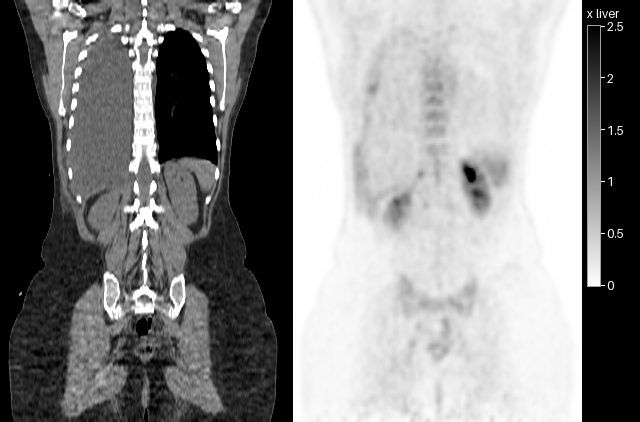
FDG PET/CT, coronal view; left: CT; right: PET, darker meaning more uptake.
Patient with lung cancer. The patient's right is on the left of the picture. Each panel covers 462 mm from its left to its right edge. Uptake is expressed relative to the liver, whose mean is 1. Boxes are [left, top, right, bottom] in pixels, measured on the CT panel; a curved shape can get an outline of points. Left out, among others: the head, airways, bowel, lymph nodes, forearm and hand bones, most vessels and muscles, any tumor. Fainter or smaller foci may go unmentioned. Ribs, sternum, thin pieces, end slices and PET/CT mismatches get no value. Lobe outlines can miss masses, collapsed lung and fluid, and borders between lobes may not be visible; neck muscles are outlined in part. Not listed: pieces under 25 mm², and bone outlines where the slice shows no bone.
The plane lies in the back part of the trunk.
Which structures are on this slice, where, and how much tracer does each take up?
Left kidney [164, 163, 197, 224]: about 1.4 x liver. Right kidney [88, 191, 119, 230]: about 1.2 x liver. Lower lobe of the left lung, [156, 53, 217, 162], about 0.3 x liver. Upper lobe of the left lung [159, 28, 207, 74]: about 0.3 x liver. The spleen is at [179, 159, 212, 193], about 0.9 x liver. Left paraspinal muscles [148, 219, 183, 290] and [147, 0, 163, 30]: about 0.3 x liver. Right paraspinal muscles [106, 228, 141, 290] and [124, 0, 140, 33]: about 0.3 x liver. Left gluteus maximus, [167, 288, 220, 412], about 0.3 x liver. Right gluteus maximus [64, 284, 124, 415]: about 0.3 x liver. The left iliac bone is at [170, 275, 184, 318], about 0.7 x liver. Right iliac bone [104, 272, 119, 318]: about 0.7 x liver. The sacrum is at [117, 284, 171, 315], about 0.7 x liver. Left clavicle at [209, 3, 218, 12]. Right clavicle: [69, 3, 85, 18]. The right humerus is at [53, 9, 60, 18]. Left scapula outline 222,28 227,28 226,40 224,41 225,87 223,108 220,105 224,90 222,44 216,37 212,37 211,33 208,33 208,31 221,31 and [226, 3, 240, 15]: about 0.2 x liver. Right scapula outline 65,28 67,28 68,31 77,31 77,37 74,37 73,40 69,41 64,53 64,65 63,66 64,87 61,94 62,105 64,106 64,115 60,115 59,103 61,99 61,91 62,90 62,66 63,65 63,56 64,55 63,34 and [53, 0, 67, 12]: about 0.3 x liver. The vertebrae (parts of 18 levels) are at [142, 0, 146, 5] and [142, 9, 146, 15] and [142, 19, 146, 27] and [125, 25, 128, 30] and [157, 25, 162, 30] and [137, 28, 152, 37] and [129, 38, 140, 46] and [147, 38, 155, 43] and [135, 50, 138, 65] and [147, 50, 151, 65] and [134, 66, 151, 80] and [134, 81, 150, 93] and [134, 94, 152, 108] and [134, 109, 154, 124] and [134, 125, 154, 140] and [132, 141, 155, 158] and [132, 159, 139, 171] and [149, 159, 156, 171] and [134, 181, 137, 190] and [150, 181, 155, 190] and outline 152,197 156,206 162,206 163,212 156,212 156,209 152,208 150,213 152,227 150,224 146,224 144,218 141,224 136,227 135,222 140,209 142,206 149,206 and [125, 200, 138, 212] and [130, 222, 134, 230] and [154, 222, 157, 227] and [142, 231, 146, 246] and [142, 253, 145, 268] and [144, 269, 146, 280], about 0.9 x liver. Right ribs at [112, 22, 120, 30] and [87, 34, 95, 43] and [122, 34, 128, 43] and [78, 50, 86, 62] and [129, 50, 133, 55] and [132, 63, 134, 68] and [75, 69, 80, 77] and [73, 84, 77, 93] and [71, 100, 75, 108] and [69, 116, 72, 127] and [67, 141, 69, 149] and [68, 169, 71, 177] and [77, 197, 80, 202]. The left ribs are at [166, 25, 173, 30] and [193, 34, 201, 40] and [157, 38, 162, 43] and [202, 50, 208, 55] and [153, 50, 157, 55] and [151, 63, 154, 68] and [207, 66, 212, 74] and [210, 81, 214, 90] and [211, 97, 214, 105] and [213, 116, 216, 124] and [216, 141, 219, 149] and [156, 166, 159, 171] and [216, 169, 218, 177] and [206, 197, 210, 202].
On PET there is increased uptake at [171, 166, 182, 180] and [181, 191, 185, 196], in or next to the left kidney (brightest of these: peak above the display maximum of 2.5 x liver).